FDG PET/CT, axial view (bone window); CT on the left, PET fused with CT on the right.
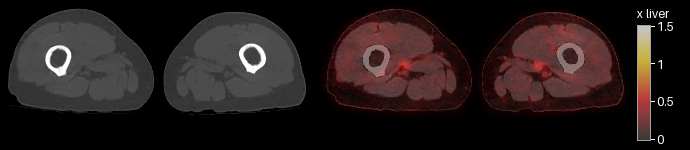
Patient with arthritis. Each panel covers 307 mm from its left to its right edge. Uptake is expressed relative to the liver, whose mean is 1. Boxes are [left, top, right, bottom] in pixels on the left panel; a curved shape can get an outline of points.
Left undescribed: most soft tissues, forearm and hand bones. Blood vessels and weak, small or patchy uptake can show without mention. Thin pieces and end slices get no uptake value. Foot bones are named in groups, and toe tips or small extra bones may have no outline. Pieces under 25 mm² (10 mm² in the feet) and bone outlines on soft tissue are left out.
The slice passes through the thighs.
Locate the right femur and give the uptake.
At [44, 43, 71, 76]; mean uptake 0.1 times the liver's.
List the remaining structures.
Left femur: [239, 40, 266, 73]; mean uptake 0.1 times the liver's